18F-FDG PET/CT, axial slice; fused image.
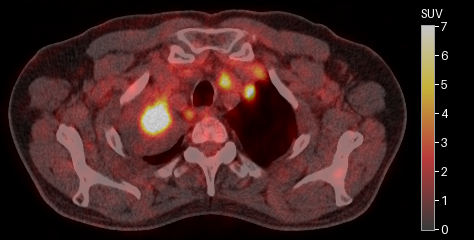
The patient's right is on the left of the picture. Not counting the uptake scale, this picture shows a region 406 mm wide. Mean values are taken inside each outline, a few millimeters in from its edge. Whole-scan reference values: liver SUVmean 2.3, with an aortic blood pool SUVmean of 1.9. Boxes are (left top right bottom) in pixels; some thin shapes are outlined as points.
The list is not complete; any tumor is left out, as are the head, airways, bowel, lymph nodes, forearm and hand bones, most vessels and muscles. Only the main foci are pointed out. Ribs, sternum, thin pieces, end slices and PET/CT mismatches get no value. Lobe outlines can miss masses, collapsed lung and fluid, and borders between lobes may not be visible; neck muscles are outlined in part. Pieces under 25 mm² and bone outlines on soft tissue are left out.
The slice passes through the thoracic inlet.
Anatomy and uptake:
Upper lobe of the left lung: (230 83 295 162); mean SUV 0.5, well below the liver
Upper lobe of the right lung: (147 142 179 162)
Right lobe of the thyroid: (186 71 201 81)
Left paraspinal muscles: (217 168 246 193); mean SUV 0.5
Right paraspinal muscles: (174 166 204 193); mean SUV 0.8
Left clavicle: (229 41 253 61); mean SUV 1.1
Right clavicle: (168 44 194 63); mean SUV 1.0
Left scapula: outline 345,131 359,133 362,142 347,159 344,189 350,201 338,205 334,189 327,182 317,180 298,184 331,161; mean SUV 1.0
Right scapula: outline 61,125 76,130 90,167 115,183 125,182 134,187 138,197 114,186 98,184 89,189 87,205 77,204 73,198 79,180 69,151 56,136; mean SUV 0.8
Sternum: (175 28 247 53)
Vertebrae (parts of two levels): (192 118 227 143) and (221 147 230 150) and (188 148 199 154) and outline 228,150 233,151 233,158 217,165 213,174 213,193 209,195 204,171 196,161 188,160 186,155 200,153 204,158 211,158 218,151 and (231 164 245 177) and (174 167 185 175); mean SUV 1.8
Right ribs: outline 145,74 147,74 146,84 142,86 141,90 133,98 120,104 123,94 and (106 129 124 155) and (157 159 177 176)
Left ribs: (270 71 296 108) and (288 136 309 158) and (240 156 261 175)
A focus of increased uptake lies in the chest, right of the midline, at (139 94 172 135); peak above the display maximum of SUV 7. There is a focus of increased uptake in the chest, left of the midline, next to the upper lobe of the left lung (peak above the display maximum of SUV 7), at (242 84 255 101). Focal uptake in the lower neck or upper chest, left of the midline, at (218 71 232 90): SUV up to 6.5 here. There is a focus of increased uptake in the lower neck or upper chest, left of the midline, next to the upper lobe of the left lung (SUV up to 4.1 here), at (253 66 265 78). A focus of increased uptake lies in the lower neck or upper chest, right of the midline, at (185 110 192 119); SUV up to 3.7 here.